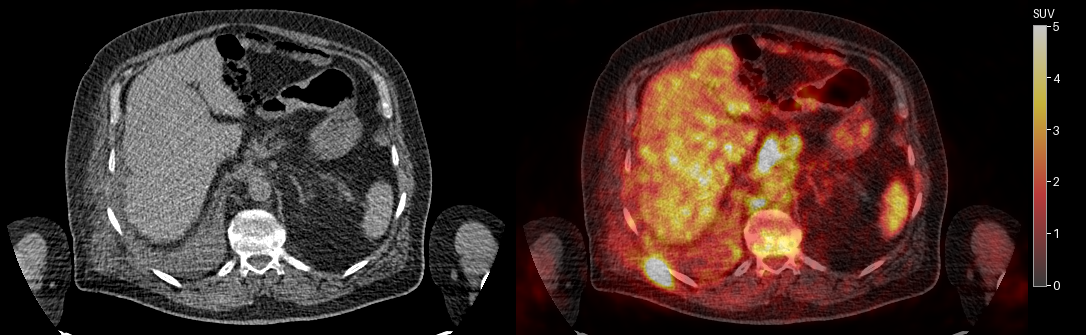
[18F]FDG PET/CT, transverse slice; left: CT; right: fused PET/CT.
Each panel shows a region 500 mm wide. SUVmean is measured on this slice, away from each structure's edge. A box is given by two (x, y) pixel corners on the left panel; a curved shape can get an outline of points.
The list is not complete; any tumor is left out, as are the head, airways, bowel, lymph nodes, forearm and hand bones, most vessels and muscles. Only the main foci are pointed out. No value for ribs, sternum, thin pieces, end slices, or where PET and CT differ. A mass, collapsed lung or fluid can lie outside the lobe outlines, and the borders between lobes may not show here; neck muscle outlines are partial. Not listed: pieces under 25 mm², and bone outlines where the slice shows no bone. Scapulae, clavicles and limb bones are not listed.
Abdomen.
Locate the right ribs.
At (109, 150)-(114, 170) and (107, 210)-(122, 235) and (218, 261)-(234, 275) and (154, 270)-(180, 286).
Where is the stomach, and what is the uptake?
At (264, 68)-(360, 160); SUVmean about 1.2, below the liver.
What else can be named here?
Left ribs: (392, 147)-(397, 164) and (395, 194)-(405, 216) and (284, 254)-(308, 270) and (343, 261)-(367, 277)
Left deep back muscles: (268, 271)-(328, 300); SUVmean about 0.8
Portal and splenic vein: (340, 182)-(350, 196)
Right deep back muscles: (192, 276)-(256, 306); SUVmean about 1.2
Liver: (123, 37)-(245, 241); SUVmean about 2.8
Aorta: (248, 177)-(271, 201); SUVmean about 2.9, similar to the liver
Inferior vena cava: (215, 153)-(228, 161)
Spleen: (360, 181)-(393, 238); SUVmean about 3.0, similar to the liver
Left adrenal gland: (292, 177)-(311, 206)
Vertebrae (parts of two levels): (242, 210)-(271, 218) and (229, 229)-(284, 275)
Focal uptake in the spine, at (247, 244)-(254, 250): peak SUV 4.5 in this picture. Focal uptake in the spine, at (263, 242)-(273, 250): peak SUV 4.3 in this picture.
There is also increased uptake at (234, 198)-(249, 209) (peak over SUV 5, where the scale ends), outside the named organs. Uptake is also increased at (242, 138)-(268, 173), (129, 257)-(155, 286) and (275, 137)-(281, 154) (brightest of these: peak over SUV 5, where the scale ends).